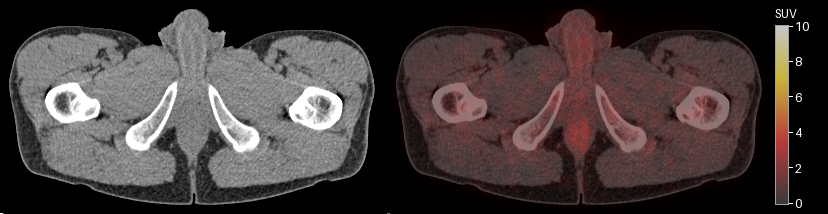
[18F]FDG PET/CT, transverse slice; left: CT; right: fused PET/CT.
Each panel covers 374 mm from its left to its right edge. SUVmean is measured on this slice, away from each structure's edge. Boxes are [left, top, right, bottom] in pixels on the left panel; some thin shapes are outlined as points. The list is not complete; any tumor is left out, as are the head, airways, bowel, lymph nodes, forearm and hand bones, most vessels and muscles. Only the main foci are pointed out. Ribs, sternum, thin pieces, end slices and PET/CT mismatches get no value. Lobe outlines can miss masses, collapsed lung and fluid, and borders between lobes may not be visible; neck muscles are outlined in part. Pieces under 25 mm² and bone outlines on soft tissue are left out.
The slice passes through the pelvis.
The left gluteus maximus is at [211, 136, 344, 186], SUVmean 0.7. The right gluteus maximus is at [43, 131, 173, 182], SUVmean 0.6. Left iliopsoas: [287, 71, 304, 87]. Left inferior pubic (ischiopubic) ramus and ischium, outline 208,85 215,88 234,119 258,133 258,142 253,149 239,152 222,132 211,107, SUVmean 1.3. Right inferior pubic (ischiopubic) ramus and ischium, outline 174,82 175,98 161,130 146,149 133,149 127,142 128,130 156,109 168,86, SUVmean 1.1. Left femur, [289, 86, 342, 130], SUVmean 1.1. The right femur is at [45, 82, 99, 122], SUVmean 1.1.